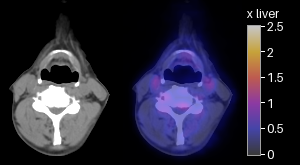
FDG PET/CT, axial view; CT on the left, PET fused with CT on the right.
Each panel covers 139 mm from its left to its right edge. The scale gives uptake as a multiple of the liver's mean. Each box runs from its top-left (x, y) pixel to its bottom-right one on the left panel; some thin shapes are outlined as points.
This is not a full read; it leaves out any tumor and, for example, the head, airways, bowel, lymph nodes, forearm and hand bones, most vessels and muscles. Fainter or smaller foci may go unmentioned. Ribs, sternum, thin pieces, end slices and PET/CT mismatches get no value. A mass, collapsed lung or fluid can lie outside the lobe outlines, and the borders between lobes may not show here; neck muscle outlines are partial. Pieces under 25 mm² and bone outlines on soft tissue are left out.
Middle of the neck.
Cervical vertebrae (parts of two levels) at (33, 86) to (68, 122) and (61, 98) to (78, 115) and (68, 103) to (75, 107) and (51, 114) to (61, 144).